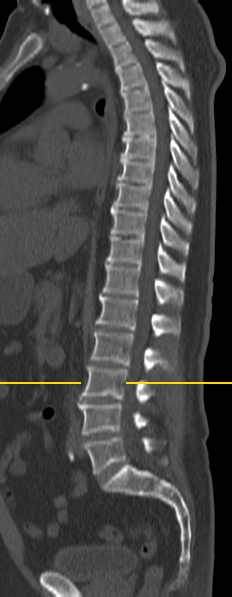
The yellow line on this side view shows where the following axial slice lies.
The slice is at L3.
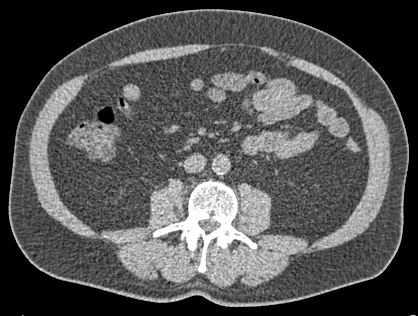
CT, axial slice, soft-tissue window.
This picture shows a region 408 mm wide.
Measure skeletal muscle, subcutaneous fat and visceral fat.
Visceral fat: 328 cm²
Subcutaneous fat: 270 cm²
Skeletal muscle: 170 cm², mean density 37 HU